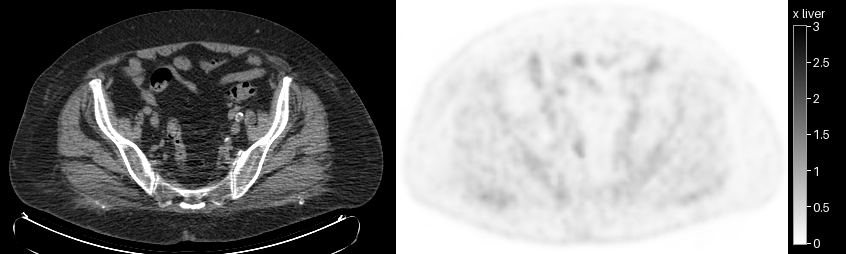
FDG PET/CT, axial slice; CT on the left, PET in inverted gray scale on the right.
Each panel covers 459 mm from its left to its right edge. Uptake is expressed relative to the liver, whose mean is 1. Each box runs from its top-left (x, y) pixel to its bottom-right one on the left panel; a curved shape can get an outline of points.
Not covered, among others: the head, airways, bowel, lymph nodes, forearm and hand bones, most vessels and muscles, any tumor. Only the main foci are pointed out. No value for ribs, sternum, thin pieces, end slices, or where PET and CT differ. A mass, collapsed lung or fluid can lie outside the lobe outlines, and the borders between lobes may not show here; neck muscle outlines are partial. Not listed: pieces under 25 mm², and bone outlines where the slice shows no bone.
Pelvis.
Anatomy and uptake:
Left iliac artery: (235, 113) to (242, 121)
Right iliac artery: (143, 107) to (151, 114)
Left iliac vein: (230, 123) to (239, 134)
Right iliac vein: (150, 115) to (158, 126)
Left deep back muscles: (207, 207) to (213, 210)
Right deep back muscles: (170, 205) to (179, 209)
Left gluteus maximus: (233, 159) to (326, 209); mean uptake 0.4 times the liver's
Right gluteus maximus: (61, 161) to (157, 211); mean uptake 0.5 times the liver's
Left gluteus medius: (266, 93) to (325, 170); mean uptake 0.3 times the liver's
Right gluteus medius: outline (69, 102) (77, 105) (78, 119) (83, 131) (120, 162) (122, 170) (109, 169) (86, 156) (69, 156) (61, 150) (59, 121) (64, 106); mean uptake 0.4 times the liver's
Left gluteus minimus: (274, 86) to (302, 145); mean uptake 0.3 times the liver's
Right gluteus minimus: outline (84, 93) (89, 94) (93, 116) (113, 144) (115, 152) (87, 127) (81, 109) (81, 97); mean uptake 0.3 times the liver's
Left iliopsoas: (243, 85) to (281, 141); mean uptake 0.2 times the liver's
Right iliopsoas: (106, 101) to (142, 140); mean uptake 0.3 times the liver's
Left ilium: outline (285, 77) (290, 79) (285, 126) (269, 145) (255, 180) (242, 195) (233, 198) (233, 172) (237, 160) (242, 152) (263, 137) (273, 125); mean uptake 0.5 times the liver's
Right ilium: outline (95, 79) (100, 81) (110, 124) (139, 149) (149, 164) (154, 177) (150, 191) (146, 191) (132, 177) (118, 147) (97, 122) (94, 95) (89, 86); mean uptake 0.6 times the liver's
Sacrum: (153, 172) to (232, 208) and (233, 159) to (237, 165); mean uptake 0.5 times the liver's